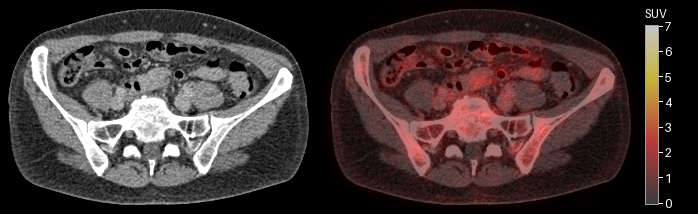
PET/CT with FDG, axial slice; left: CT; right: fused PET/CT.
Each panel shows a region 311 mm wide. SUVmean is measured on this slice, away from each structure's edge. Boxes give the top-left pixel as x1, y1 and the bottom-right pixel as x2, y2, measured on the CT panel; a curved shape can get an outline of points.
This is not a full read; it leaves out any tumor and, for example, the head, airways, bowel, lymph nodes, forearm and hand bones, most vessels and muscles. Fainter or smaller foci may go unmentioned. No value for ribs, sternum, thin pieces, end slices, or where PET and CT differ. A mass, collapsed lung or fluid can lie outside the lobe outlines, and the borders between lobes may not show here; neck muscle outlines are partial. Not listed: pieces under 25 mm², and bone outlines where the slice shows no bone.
The slice passes through the pelvis.
Left iliac artery: x1=183 y1=85 x2=189 y2=94. The right iliac artery is at x1=116 y1=88 x2=124 y2=94. The left iliac vein is at x1=174 y1=94 x2=190 y2=110, SUVmean 1.4. The right iliac vein is at x1=111 y1=95 x2=122 y2=110. The left deep back muscles are at x1=156 y1=160 x2=192 y2=185, SUVmean 0.7. The right deep back muscles are at x1=108 y1=159 x2=145 y2=185, SUVmean 0.6. Left gluteus maximus x1=217 y1=152 x2=249 y2=168: SUVmean 0.4. Right gluteus maximus, x1=56 y1=151 x2=85 y2=170, SUVmean 0.5. Left gluteus medius outline 279,95 284,95 282,107 258,139 246,147 222,151 222,143 237,125: SUVmean 0.6. Right gluteus medius, outline 28,83 44,95 75,132 82,151 62,144 43,128 26,88, SUVmean 0.5. Left psoas, x1=190 y1=82 x2=221 y2=108, SUVmean 0.6. Left iliacus: outline 268,85 262,96 244,110 227,116 214,113 219,109 235,105. The right psoas is at x1=85 y1=82 x2=113 y2=108, SUVmean 0.6. The right iliacus is at outline 51,82 63,94 84,106 90,112 89,119 83,119 63,107 51,90, SUVmean 0.6. The left ilium is at outline 283,66 292,75 290,87 234,124 219,142 210,167 205,173 200,173 194,155 213,130 211,117 235,117 252,108 268,93, SUVmean 1.7. The right ilium is at outline 42,45 47,48 45,76 53,96 69,114 85,122 85,130 107,157 107,167 101,174 97,174 91,165 71,123 34,79 31,58 34,49, SUVmean 1.6. Sacrum, x1=88 y1=97 x2=209 y2=150 and outline 168,145 176,146 178,154 168,154 160,162 158,159 153,165 152,173 145,158 141,160 140,156 139,158 133,154 129,156 123,154 126,146 133,146 152,160, SUVmean 1.6.